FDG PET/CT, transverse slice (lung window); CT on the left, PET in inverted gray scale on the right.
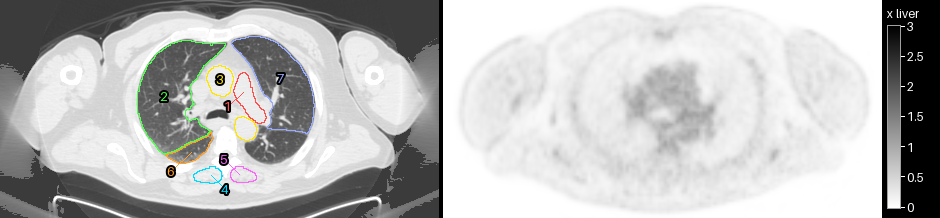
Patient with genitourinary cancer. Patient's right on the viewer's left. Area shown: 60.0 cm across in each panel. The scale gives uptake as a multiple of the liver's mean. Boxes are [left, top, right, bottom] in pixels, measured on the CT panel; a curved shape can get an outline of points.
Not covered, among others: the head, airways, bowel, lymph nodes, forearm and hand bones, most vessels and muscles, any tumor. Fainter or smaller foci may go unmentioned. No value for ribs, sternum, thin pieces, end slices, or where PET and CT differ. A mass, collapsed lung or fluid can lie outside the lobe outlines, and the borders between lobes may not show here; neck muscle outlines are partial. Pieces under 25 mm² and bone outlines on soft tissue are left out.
Chest.
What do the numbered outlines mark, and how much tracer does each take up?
1: pulmonary artery, mean uptake 0.9 times the liver's
2: right upper lobe, mean uptake 0.2 times the liver's
3: aorta, mean uptake 0.9 times the liver's
4: right deep back muscles, mean uptake 0.4 times the liver's
5: left deep back muscles, mean uptake 0.4 times the liver's
6: right lower lobe, mean uptake 0.3 times the liver's
7: left upper lobe, mean uptake 0.2 times the liver's
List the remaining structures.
Left lower lobe: [244, 127, 307, 164]; mean uptake 0.3 times the liver's
Left humerus: [365, 66, 383, 84]; mean uptake 0.3 times the liver's
Right humerus: [60, 65, 81, 84]; mean uptake 0.3 times the liver's
Left scapula: outline 330,146 334,148 332,153 311,175 306,176 306,174 311,172 316,167 323,153
Right scapula: outline 110,143 116,143 120,146 131,171 136,176 143,179 143,182 129,172 127,162 122,155 108,149; mean uptake 0.4 times the liver's
Sternum: [208, 28, 232, 41]
Vertebra: [215, 127, 236, 154] and [212, 158, 241, 175]; mean uptake 0.8 times the liver's
Right ribs: outline 172,34 174,35 171,38 175,40 170,41 158,49 147,61 142,71 138,73 152,51 and outline 135,124 143,132 153,153 145,148 138,137 and [168, 163, 191, 172]
Left ribs: [310, 72, 322, 115] and outline 308,140 312,140 312,142 304,156 298,162 289,165 295,155